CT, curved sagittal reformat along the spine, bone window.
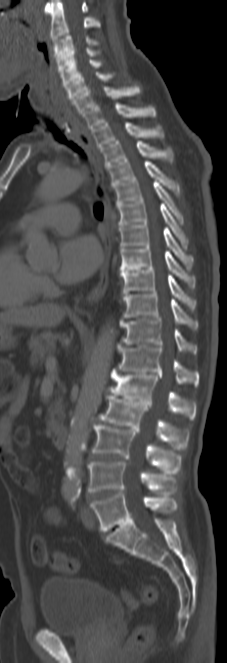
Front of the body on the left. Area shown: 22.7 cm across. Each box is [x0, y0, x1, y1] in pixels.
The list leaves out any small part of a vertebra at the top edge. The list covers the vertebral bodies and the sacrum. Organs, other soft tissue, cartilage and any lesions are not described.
The vertebral bodies shown are:
C1: [45, 3, 50, 11] (anterior arch)
C2: [50, 0, 68, 38] (only partly shown)
C3: [54, 39, 71, 53]
C4: [57, 52, 74, 66]
C5: [61, 66, 76, 81]
C6: [67, 78, 84, 95]
C7: [75, 93, 92, 109]
T1: [85, 109, 102, 125]
T2: [93, 126, 112, 143]
T3: [103, 144, 122, 161]
T4: [109, 162, 131, 181]
T5: [115, 181, 141, 200]
T6: [119, 203, 145, 224]
T7: [120, 225, 148, 245]
T8: [122, 249, 150, 269]
T9: [123, 270, 155, 290]
T10: [126, 294, 156, 317]
T11: [126, 321, 160, 344]
T12: [122, 347, 158, 371]
L1: [117, 375, 156, 401]
L2: [106, 399, 145, 427]
L3: [95, 426, 133, 453]
L4: [89, 462, 124, 491]
L5: [93, 495, 127, 529]
Sacrum and coccyx: [106, 516, 197, 641]